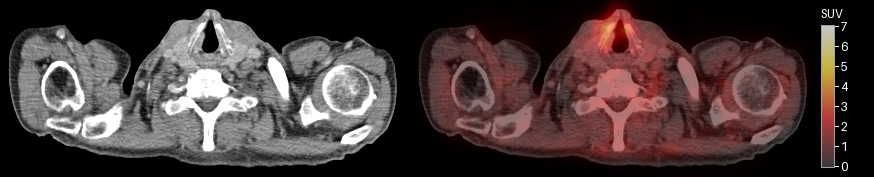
[18F]FDG PET/CT, axial slice; CT on the left, PET fused with CT on the right.
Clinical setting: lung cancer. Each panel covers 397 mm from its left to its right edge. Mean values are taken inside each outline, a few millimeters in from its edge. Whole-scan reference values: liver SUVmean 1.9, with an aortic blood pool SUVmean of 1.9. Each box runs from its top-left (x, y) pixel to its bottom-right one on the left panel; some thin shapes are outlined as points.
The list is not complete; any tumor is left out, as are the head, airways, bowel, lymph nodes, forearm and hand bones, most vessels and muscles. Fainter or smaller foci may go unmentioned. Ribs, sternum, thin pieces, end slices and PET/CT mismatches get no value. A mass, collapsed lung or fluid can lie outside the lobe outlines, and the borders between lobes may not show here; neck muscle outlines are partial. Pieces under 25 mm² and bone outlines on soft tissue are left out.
The slice passes through the lower neck.
Left thyroid lobe: (227, 42) to (238, 62). Right thyroid lobe at (175, 37) to (186, 53). The left deep back muscles (part) are at (217, 116) to (245, 145), SUVmean about 1.0. Right deep back muscles (part), (171, 113) to (199, 141), SUVmean about 1.0. The left clavicle is at (268, 57) to (288, 101), SUVmean about 1.1. The right clavicle is at (82, 105) to (122, 137), SUVmean about 0.8. Left humerus, (322, 65) to (374, 115), SUVmean about 0.6. Right humerus, (41, 61) to (83, 113), SUVmean about 0.4. Left scapula (300, 98) to (338, 125) and (342, 125) to (371, 144): SUVmean about 0.7. Right scapula, (45, 115) to (80, 132), SUVmean about 0.7. Vertebrae (parts of three levels) (198, 70) to (214, 74) and (167, 72) to (230, 95) and outline (181, 96) (190, 98) (201, 112) (213, 112) (224, 98) (239, 99) (245, 111) (221, 111) (211, 130) (213, 149) (204, 149) (204, 121) (193, 106) (167, 114) (167, 102) (177, 101): SUVmean about 1.4. Left rib at (242, 96) to (257, 106).
Focal uptake in the lower neck, near the midline, in front of the spine, at (185, 16) to (221, 48): peak SUV 3.7 in this picture.